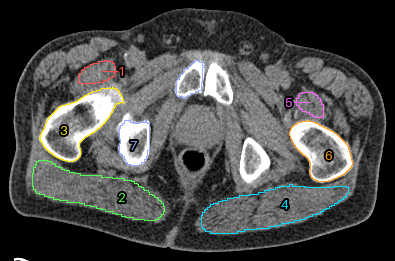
Axial CT, soft-tissue window.
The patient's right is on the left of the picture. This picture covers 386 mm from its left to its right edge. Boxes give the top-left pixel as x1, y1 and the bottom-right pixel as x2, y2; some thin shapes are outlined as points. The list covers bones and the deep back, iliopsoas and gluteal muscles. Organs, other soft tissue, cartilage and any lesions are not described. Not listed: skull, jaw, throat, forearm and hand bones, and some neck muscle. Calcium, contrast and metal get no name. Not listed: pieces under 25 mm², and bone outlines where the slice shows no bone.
Pelvic level.
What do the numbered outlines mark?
1: right iliopsoas
2: right gluteus maximus
3: right femur
4: left gluteus maximus
5: left iliopsoas
6: left femur
7: right hip bone
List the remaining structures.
Left ischium: x1=240 y1=139 x2=268 y2=182
Left pubic bone: x1=205 y1=60 x2=232 y2=105